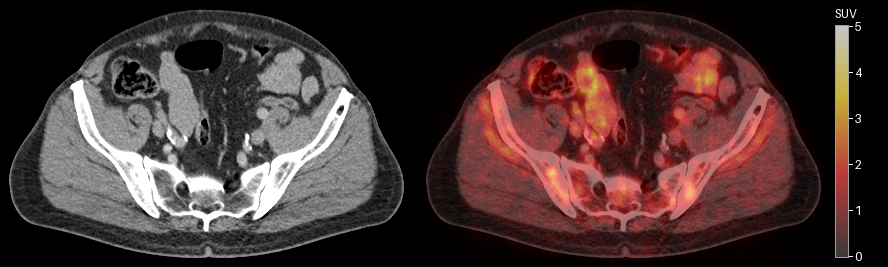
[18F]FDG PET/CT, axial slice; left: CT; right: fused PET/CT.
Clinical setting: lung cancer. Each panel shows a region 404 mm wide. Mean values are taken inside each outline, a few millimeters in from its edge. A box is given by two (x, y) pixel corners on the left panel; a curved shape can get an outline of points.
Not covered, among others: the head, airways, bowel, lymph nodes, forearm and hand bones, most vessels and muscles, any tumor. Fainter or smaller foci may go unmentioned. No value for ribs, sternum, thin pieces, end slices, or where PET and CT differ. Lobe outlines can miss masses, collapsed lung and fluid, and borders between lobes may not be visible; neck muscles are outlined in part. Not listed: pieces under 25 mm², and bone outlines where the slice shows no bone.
Pelvis.
Outlined structures:
- Left iliac artery: (257, 108)-(267, 118)
- Right iliac artery: outline (155, 108) (161, 108) (164, 111) (168, 124) (178, 132) (181, 139) (179, 141) (171, 141) (166, 133) (166, 126) (155, 115)
- Left iliac vein: (251, 128)-(265, 144)
- Right iliac vein: (152, 120)-(164, 136)
- Left deep back muscles: (212, 219)-(238, 232); SUVmean about 0.9
- Right deep back muscles: (171, 216)-(199, 232); SUVmean about 0.8
- Left gluteus maximus: (260, 193)-(365, 232); SUVmean about 0.7
- Right gluteus maximus: outline (46, 185) (117, 203) (145, 214) (158, 227) (140, 230) (74, 212) (52, 201) (46, 193); SUVmean about 0.8
- Left gluteus medius: outline (362, 117) (367, 122) (371, 152) (368, 178) (356, 184) (288, 198) (286, 193) (292, 183) (333, 159) (348, 145); SUVmean about 0.9
- Right gluteus medius: (42, 109)-(127, 196); SUVmean about 0.8
- Left gluteus minimus: outline (349, 105) (358, 108) (359, 119) (347, 141) (321, 164) (305, 167) (308, 160) (319, 154) (337, 135); SUVmean about 1.9
- Right gluteus minimus: outline (66, 97) (71, 100) (81, 135) (108, 164) (88, 158) (69, 141) (62, 118) (62, 102); SUVmean about 2.1
- Left iliopsoas: (262, 91)-(338, 153); SUVmean about 0.9
- Right iliopsoas: (88, 89)-(150, 150); SUVmean about 0.9
- Left ilium: outline (342, 90) (351, 93) (352, 98) (334, 140) (302, 164) (277, 201) (262, 216) (255, 218) (269, 178) (270, 164) (276, 157) (297, 150) (316, 137); SUVmean about 1.5
- Right ilium: outline (77, 81) (82, 81) (83, 95) (97, 130) (110, 144) (142, 159) (157, 216) (149, 215) (137, 203) (115, 165) (81, 132) (71, 89); SUVmean about 1.7
- Sacrum: (144, 161)-(268, 230); SUVmean about 1.5